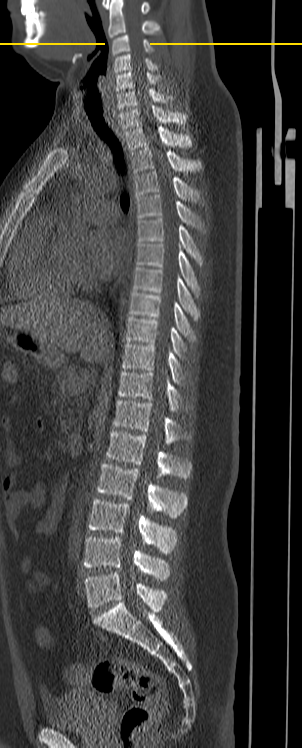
Sagittal CT along the spine; the yellow line, broken over the vertebra, marks the level of the next picture.
The slice is at C3.
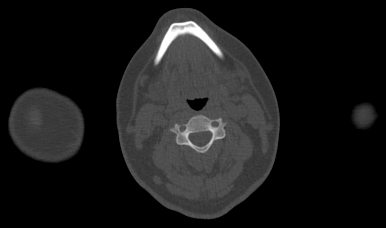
CT, axial slice, bone window.
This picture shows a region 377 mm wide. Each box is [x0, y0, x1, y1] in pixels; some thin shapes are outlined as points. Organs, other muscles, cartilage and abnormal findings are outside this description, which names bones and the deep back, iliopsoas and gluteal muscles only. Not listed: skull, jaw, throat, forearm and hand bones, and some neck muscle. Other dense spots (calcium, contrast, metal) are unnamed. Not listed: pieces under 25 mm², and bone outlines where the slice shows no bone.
| Structure | Location |
|---|---|
| C3 vertebra | [171, 115, 225, 153] |